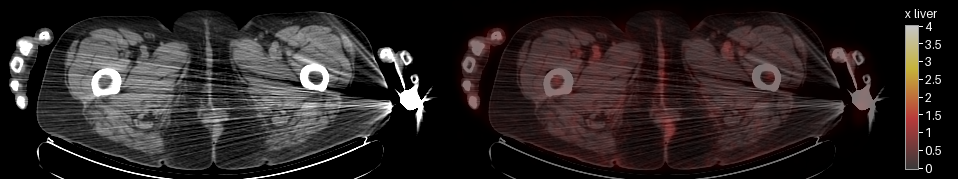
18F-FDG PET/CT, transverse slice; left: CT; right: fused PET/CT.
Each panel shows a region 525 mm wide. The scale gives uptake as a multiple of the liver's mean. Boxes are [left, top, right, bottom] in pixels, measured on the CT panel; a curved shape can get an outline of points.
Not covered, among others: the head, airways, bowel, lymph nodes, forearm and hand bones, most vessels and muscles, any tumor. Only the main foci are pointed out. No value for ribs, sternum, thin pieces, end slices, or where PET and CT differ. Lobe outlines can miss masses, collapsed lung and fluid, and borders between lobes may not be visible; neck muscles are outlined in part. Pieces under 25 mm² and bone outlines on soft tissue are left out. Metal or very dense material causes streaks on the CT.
Upper thighs.
Structures:
Left gluteus maximus: [268, 104, 330, 148]; mean uptake 0.2 times the liver's
Right gluteus maximus: [89, 109, 161, 151]; mean uptake 0.3 times the liver's
Left femur: [300, 63, 328, 91]; mean uptake 0.3 times the liver's
Right femur: [91, 68, 120, 96]; mean uptake 0.3 times the liver's